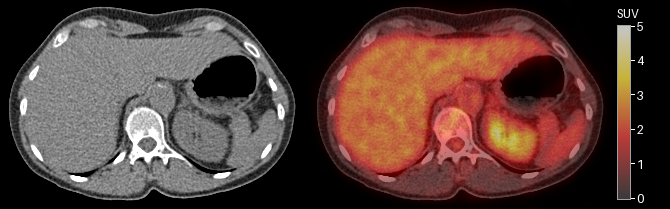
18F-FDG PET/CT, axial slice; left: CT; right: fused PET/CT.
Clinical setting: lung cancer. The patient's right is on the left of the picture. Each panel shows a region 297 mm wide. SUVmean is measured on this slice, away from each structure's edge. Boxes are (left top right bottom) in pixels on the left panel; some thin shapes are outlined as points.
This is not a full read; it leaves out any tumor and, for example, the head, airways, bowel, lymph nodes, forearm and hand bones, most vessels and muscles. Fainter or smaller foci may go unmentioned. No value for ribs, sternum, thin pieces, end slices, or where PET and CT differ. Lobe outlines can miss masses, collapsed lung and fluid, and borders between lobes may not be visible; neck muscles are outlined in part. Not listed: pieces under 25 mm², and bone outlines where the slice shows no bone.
Abdominal level.
Outlined structures:
- Right adrenal: (118 100 123 117)
- Left kidney: (173 111 228 161); mean SUV 2.8, above the liver
- Liver: (27 34 237 171); mean SUV 2.4
- Spleen: (227 109 275 165); mean SUV 1.7, below the liver
- Stomach with its contents: (185 52 258 113); mean SUV 0.3, well below the liver
- Aorta: (149 86 174 110); mean SUV 1.8, below the liver
- IVC: (121 88 135 99)
- Left paraspinal muscles: (153 162 209 188); mean SUV 0.7
- Right paraspinal muscles: (95 162 146 190); mean SUV 0.6
- Vertebra: (125 108 175 164); mean SUV 2.0
- Right ribs: (55 36 62 45) and (30 66 38 77) and (21 98 26 113) and (32 145 41 159) and (113 154 123 162) and (70 175 86 181)
- Left ribs: (246 43 258 56) and (269 78 275 90) and (278 103 283 117) and (262 145 271 156) and (175 152 191 165) and (215 172 229 177)
Increased uptake in or close to the left kidney lies at (186 129 191 139); SUV up to 4.3 here.